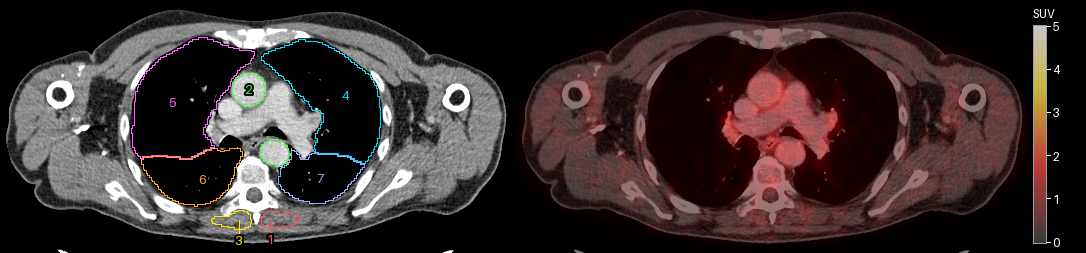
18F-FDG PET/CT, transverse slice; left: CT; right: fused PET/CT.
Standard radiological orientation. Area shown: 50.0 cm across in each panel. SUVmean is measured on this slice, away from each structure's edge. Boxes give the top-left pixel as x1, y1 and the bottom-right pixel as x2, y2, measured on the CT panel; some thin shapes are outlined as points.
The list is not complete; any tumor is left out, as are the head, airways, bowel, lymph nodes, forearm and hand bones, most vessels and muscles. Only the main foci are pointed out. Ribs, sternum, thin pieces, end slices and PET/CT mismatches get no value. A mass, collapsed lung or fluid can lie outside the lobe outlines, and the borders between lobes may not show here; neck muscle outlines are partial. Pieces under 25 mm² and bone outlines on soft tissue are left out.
Chest.
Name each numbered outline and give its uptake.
1: left deep back muscles, SUVmean 0.6
2: aorta, SUVmean 1.3
3: right deep back muscles, SUVmean 0.7
4: left upper lobe, SUVmean 0.3
5: right upper lobe, SUVmean 0.3
6: right lower lobe, SUVmean 0.3
7: left lower lobe, SUVmean 0.4
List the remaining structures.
Pulmonary artery: outline 277,82 287,85 291,107 307,124 308,152 295,149 274,120 248,132 234,133 223,129 224,124 259,107; SUVmean 1.1
Left humerus: x1=443 y1=83 x2=469 y2=111; SUVmean 0.3
Right humerus: x1=46 y1=80 x2=73 y2=108; SUVmean 0.4
Left scapula: outline 401,170 411,172 409,179 403,185 384,193 366,212 353,214 354,211 368,205; SUVmean 0.6
Right scapula: outline 112,181 116,181 146,213 153,214 154,217 145,217 137,206 126,197 111,197 106,185; SUVmean 0.5
Sternum: x1=236 y1=29 x2=276 y2=48
Vertebrae (parts of two levels): x1=221 y1=157 x2=285 y2=215 and x1=254 y1=213 x2=259 y2=223; SUVmean 1.1
Right ribs: x1=131 y1=64 x2=148 y2=89 and x1=121 y1=116 x2=128 y2=140 and x1=129 y1=161 x2=142 y2=184 and x1=226 y1=183 x2=236 y2=199 and x1=155 y1=196 x2=183 y2=212
Left ribs: x1=372 y1=71 x2=384 y2=90 and x1=383 y1=107 x2=390 y2=124 and x1=378 y1=139 x2=387 y2=160 and x1=348 y1=171 x2=371 y2=201 and x1=270 y1=183 x2=279 y2=196